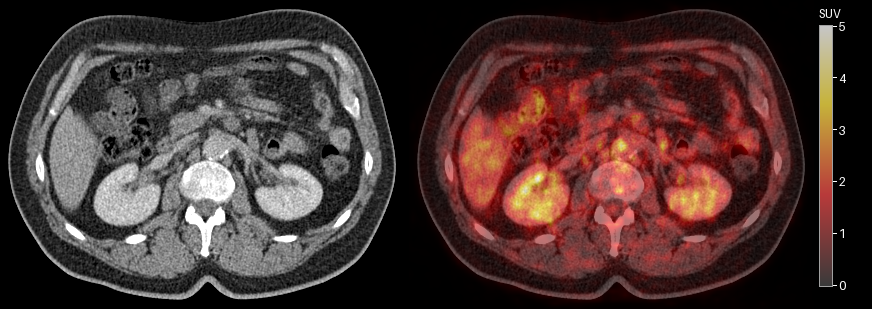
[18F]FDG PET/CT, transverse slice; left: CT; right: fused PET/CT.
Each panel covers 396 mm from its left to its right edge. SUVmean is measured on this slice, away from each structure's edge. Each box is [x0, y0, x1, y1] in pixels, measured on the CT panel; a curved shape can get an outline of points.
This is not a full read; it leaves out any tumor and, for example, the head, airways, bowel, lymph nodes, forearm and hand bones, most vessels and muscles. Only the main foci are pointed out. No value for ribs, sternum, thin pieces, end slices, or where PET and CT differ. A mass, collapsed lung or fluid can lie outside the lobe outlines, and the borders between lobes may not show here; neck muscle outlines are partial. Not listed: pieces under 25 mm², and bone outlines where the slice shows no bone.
Abdominal level.
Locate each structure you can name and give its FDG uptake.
Structures:
Left kidney: [256, 163, 323, 219]; SUVmean 2.4
Right kidney: [94, 163, 159, 224]; SUVmean 2.7
Liver: [50, 107, 96, 209]; SUVmean 2.1
Pancreas: [171, 113, 204, 135]; SUVmean 1.3
Aorta: [202, 136, 227, 158]; SUVmean 2.5
Inferior vena cava: [174, 136, 192, 149]
Left deep back muscles: [213, 223, 292, 273]; SUVmean 0.9
Right deep back muscles: [116, 225, 199, 273]; SUVmean 0.8
Left psoas: [234, 173, 249, 212]; SUVmean 1.1
Right psoas: [162, 176, 178, 209]; SUVmean 0.8
Vertebrae (parts of two levels): [182, 161, 234, 200] and [185, 205, 193, 220] and [217, 207, 224, 221] and outline 192,215 196,215 205,224 209,218 214,216 219,218 220,223 214,224 210,230 207,255 201,254 203,241 200,228 197,224 189,223; SUVmean 1.8
Right ribs: [36, 154, 42, 178] and [67, 223, 82, 238] and [127, 234, 144, 243]
Left ribs: [345, 99, 358, 113] and [365, 151, 370, 172] and [334, 210, 350, 226] and [274, 236, 296, 241]
On PET there is increased uptake at [113, 186, 118, 193] and [126, 175, 131, 182], in or next to the right kidney (highest among them: peak above SUV 5, the top of the scale).